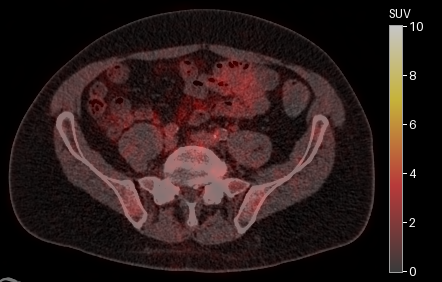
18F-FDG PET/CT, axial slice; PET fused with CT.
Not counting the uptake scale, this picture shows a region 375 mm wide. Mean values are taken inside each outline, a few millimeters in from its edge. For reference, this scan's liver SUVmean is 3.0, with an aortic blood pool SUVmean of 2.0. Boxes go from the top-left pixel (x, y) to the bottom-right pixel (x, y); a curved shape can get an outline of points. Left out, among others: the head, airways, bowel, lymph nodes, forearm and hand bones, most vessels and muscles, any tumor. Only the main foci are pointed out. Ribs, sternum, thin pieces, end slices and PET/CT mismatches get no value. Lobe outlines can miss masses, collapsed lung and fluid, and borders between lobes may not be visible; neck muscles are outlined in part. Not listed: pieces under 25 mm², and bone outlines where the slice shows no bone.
Pelvis.
[{"structure": "left iliac artery", "location": "(213, 128) to (228, 139)"}, {"structure": "right iliac artery", "location": "(164, 123) to (177, 135)"}, {"structure": "left iliac vein", "location": "(192, 131) to (217, 147)", "uptake": "SUVmean about 1.7, below the liver"}, {"structure": "right iliac vein", "location": "(163, 136) to (176, 149)"}, {"structure": "left deep back muscles", "location": "(198, 210) to (232, 243)", "uptake": "SUVmean about 0.7"}, {"structure": "right deep back muscles", "location": "(147, 203) to (186, 239)", "uptake": "SUVmean about 0.8"}, {"structure": "left gluteus medius", "location": "outline (326, 136) (333, 140) (333, 164) (319, 189) (263, 218) (261, 208) (267, 199) (310, 166)", "uptake": "SUVmean about 0.6"}, {"structure": "right gluteus medius", "location": "outline (55, 139) (60, 140) (76, 162) (105, 183) (119, 200) (119, 210) (113, 210) (67, 178) (55, 155)", "uptake": "SUVmean about 0.6"}, {"structure": "left psoas", "location": "(226, 131) to (269, 166)", "uptake": "SUVmean about 0.9"}, {"structure": "left iliacus", "location": "outline (307, 127) (308, 142) (299, 161) (282, 175) (260, 181) (258, 173) (285, 159)", "uptake": "SUVmean about 0.7"}, {"structure": "right psoas", "location": "(120, 123) to (160, 167)", "uptake": "SUVmean about 0.9"}, {"structure": "right iliacus", "location": "outline (80, 134) (93, 150) (122, 175) (104, 172) (90, 161) (81, 147) (78, 136)", "uptake": "SUVmean about 0.7"}, {"structure": "left ilium", "location": "outline (315, 114) (325, 116) (328, 124) (313, 158) (275, 187) (263, 199) (254, 221) (245, 232) (238, 233) (233, 219) (244, 197) (253, 185) (280, 179) (297, 166) (306, 152)", "uptake": "SUVmean about 1.3"}, {"structure": "right ilium", "location": "outline (66, 110) (72, 113) (75, 138) (89, 161) (107, 176) (129, 180) (134, 185) (146, 213) (139, 229) (130, 223) (115, 191) (66, 146) (56, 127) (56, 119)", "uptake": "SUVmean about 1.3"}, {"structure": "sacrum", "location": "(138, 173) to (249, 199) and (186, 202) to (196, 215)", "uptake": "SUVmean about 1.1"}, {"structure": "vertebra", "location": "(164, 147) to (225, 173) and (163, 196) to (172, 201) and (206, 199) to (219, 202)", "uptake": "SUVmean about 1.4"}]